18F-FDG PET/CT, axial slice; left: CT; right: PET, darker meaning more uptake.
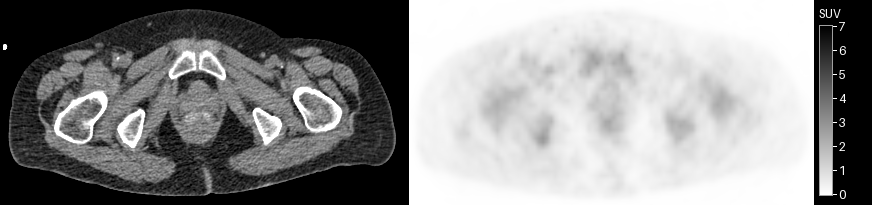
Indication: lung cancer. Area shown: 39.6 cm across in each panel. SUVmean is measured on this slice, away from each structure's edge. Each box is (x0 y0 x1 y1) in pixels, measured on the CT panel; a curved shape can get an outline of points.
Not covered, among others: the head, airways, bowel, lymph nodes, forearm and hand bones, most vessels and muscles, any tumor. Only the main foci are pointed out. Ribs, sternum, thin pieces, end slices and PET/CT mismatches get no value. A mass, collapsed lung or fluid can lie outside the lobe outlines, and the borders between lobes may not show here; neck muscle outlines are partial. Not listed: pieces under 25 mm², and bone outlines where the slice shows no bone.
Pelvic level.
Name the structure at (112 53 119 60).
Right femoral artery.
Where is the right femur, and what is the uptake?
At (54 89 108 143); SUVmean 1.3.
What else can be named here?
Left femur: (293 86 342 132); SUVmean 1.5
Left pubic bone: (199 48 225 80); SUVmean 2.0
Left ischium: (252 108 281 144); SUVmean 1.9
Left iliopsoas: (286 62 307 83); SUVmean 1.1
Right pubic bone: (169 50 195 78); SUVmean 2.2
Left gluteus maximus: (232 136 333 172); SUVmean 0.6
Right gluteus maximus: (60 144 173 180); SUVmean 0.7
Right iliopsoas: (85 61 110 84); SUVmean 0.9
Right ischium: (117 108 144 147); SUVmean 1.9